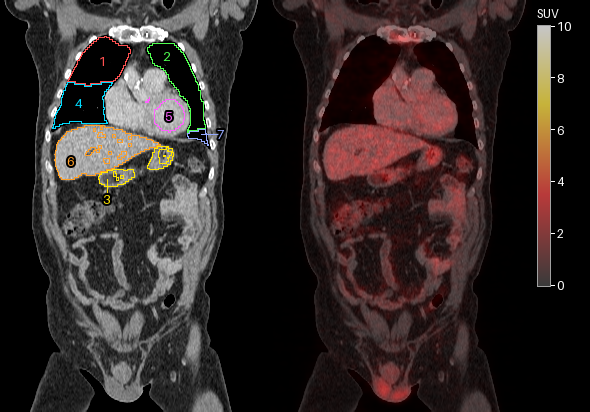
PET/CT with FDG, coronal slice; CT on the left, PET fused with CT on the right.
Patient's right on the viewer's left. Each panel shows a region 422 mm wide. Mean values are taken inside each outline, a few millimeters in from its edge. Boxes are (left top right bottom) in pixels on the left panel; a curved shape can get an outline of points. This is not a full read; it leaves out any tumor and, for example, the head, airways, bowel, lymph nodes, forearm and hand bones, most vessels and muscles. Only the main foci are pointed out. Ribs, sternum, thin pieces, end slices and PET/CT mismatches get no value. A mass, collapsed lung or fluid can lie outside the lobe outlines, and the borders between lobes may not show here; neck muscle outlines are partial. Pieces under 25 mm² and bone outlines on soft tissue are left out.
The plane lies in the front part of the trunk.
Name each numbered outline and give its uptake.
1: right upper lobe, SUVmean 0.5
2: left upper lobe, SUVmean 0.5
3: stomach, SUVmean 1.6
4: right middle lobe, SUVmean 0.5
5: left ventricle, SUVmean 2.0
6: liver, SUVmean 2.2
7: left lower lobe
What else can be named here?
Myocardium: (142 90 189 138); SUVmean 1.8
Right atrium: (104 79 135 126); SUVmean 1.7
Right ventricle: (126 103 144 132); SUVmean 1.6
Aorta: (124 66 146 100); SUVmean 1.8
Junction of the right ventricular outflow tract and the main pulmonary artery: (143 69 164 93); SUVmean 1.2
Sternum: (119 26 156 42)
Right ribs: (109 28 119 38) and (89 36 95 42) and (76 52 80 59) and (65 69 70 78) and (57 90 61 96) and (51 107 56 117) and (46 131 48 141) and (46 161 50 169)
Left ribs: (155 28 167 40) and (178 43 184 50) and (191 64 195 72) and (199 82 203 89) and (204 101 208 109) and (206 118 209 126) and (210 140 214 149) and (209 167 212 177)